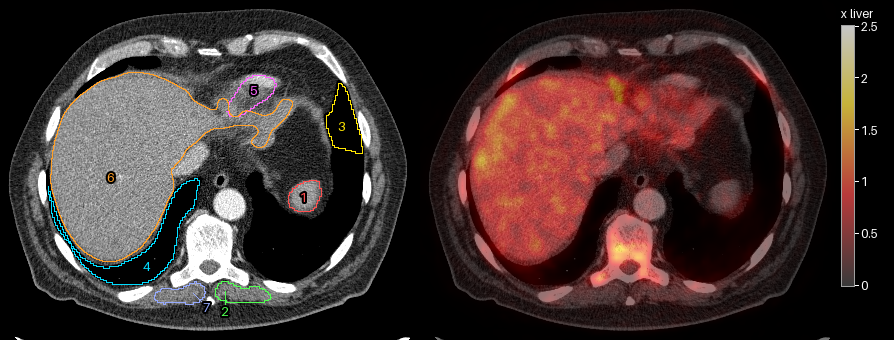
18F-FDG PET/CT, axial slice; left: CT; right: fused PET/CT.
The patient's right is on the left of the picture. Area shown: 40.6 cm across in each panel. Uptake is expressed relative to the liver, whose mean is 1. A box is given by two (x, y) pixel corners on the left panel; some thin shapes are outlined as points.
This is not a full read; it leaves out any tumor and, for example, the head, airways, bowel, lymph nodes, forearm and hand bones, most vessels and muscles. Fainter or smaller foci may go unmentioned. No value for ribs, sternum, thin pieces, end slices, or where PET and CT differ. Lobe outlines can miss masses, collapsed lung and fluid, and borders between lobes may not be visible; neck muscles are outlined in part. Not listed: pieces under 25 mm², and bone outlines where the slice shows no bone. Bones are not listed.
Level of the lung bases and upper abdomen.
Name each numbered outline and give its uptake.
1: spleen
2: left deep back muscles, mean uptake 0.3 times the liver's
3: left upper lobe, mean uptake 0.0 times the liver's
4: right lower lobe, mean uptake 0.1 times the liver's
5: right ventricle
6: liver, here 0.9 times the whole liver's mean
7: right deep back muscles, mean uptake 0.2 times the liver's
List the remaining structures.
Left lower lobe: (245, 148)-(362, 280); mean uptake 0.1 times the liver's
Right middle lobe: outline (137, 57) (154, 57) (157, 58) (157, 63) (153, 66) (128, 63) (122, 70) (100, 77) (78, 93) (84, 84) (118, 61)
Aorta: (214, 189)-(245, 219); mean uptake 0.3 times the liver's
Inferior vena cava: (172, 143)-(208, 174); mean uptake 0.4 times the liver's